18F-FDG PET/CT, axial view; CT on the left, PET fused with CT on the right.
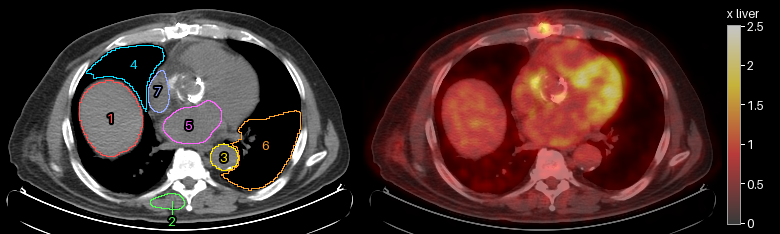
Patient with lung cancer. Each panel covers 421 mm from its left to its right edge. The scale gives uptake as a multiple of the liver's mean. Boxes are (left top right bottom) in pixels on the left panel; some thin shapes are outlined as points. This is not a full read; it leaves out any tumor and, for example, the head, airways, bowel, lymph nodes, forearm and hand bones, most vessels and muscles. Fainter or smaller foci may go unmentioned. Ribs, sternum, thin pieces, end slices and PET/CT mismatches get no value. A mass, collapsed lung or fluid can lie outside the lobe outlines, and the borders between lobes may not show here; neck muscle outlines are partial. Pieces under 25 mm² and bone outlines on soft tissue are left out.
Level of the lung bases and upper abdomen.
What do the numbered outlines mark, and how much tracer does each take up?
1: liver, here 1.0 times the whole liver's mean
2: right deep back muscles, mean uptake 0.5 times the liver's
3: aorta, mean uptake 0.8 times the liver's
4: right middle lobe, mean uptake 0.3 times the liver's
5: left atrium, mean uptake 0.9 times the liver's
6: left lower lobe, mean uptake 0.3 times the liver's
7: right atrium, mean uptake 1.0 times the liver's
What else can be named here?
Right lower lobe: (74 112 172 193); mean uptake 0.6 times the liver's
Left upper lobe: outline 229,41 246,42 264,48 281,62 299,94 299,110 256,118 266,95 268,78 263,64 255,55 234,48; mean uptake 0.2 times the liver's
Right upper lobe: outline 84,74 90,74 94,79 88,82 78,94 76,110 74,111 76,114 75,117 73,115 74,94
Myocardium: (205 63 256 117); mean uptake 1.9 times the liver's
Left ventricle: (205 80 239 110)
Right ventricle: (182 44 226 77); mean uptake 1.0 times the liver's
Left deep back muscles: (193 192 231 209); mean uptake 0.4 times the liver's
Left scapula: (307 152 324 164)
Sternum: (166 23 199 37)
Vertebrae (parts of three levels): (172 151 203 178) and (174 181 183 187) and (195 181 204 187) and (173 185 205 202) and (187 205 190 210)
Right ribs: (106 42 123 50) and (69 63 87 94) and (63 120 73 148) and outline 72,163 78,164 100,188 100,192 113,200 103,197 90,188 77,174 and (143 173 173 199)
Left ribs: (243 37 263 46) and (286 62 304 97) and (292 131 306 164) and (205 175 219 186) and outline 280,179 284,181 284,184 272,194 261,199 248,197